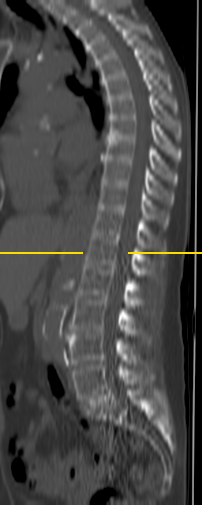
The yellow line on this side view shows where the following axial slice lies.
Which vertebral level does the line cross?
The line runs through the body of L1.
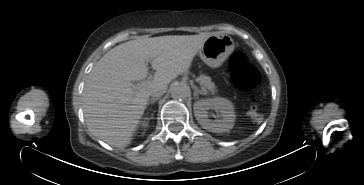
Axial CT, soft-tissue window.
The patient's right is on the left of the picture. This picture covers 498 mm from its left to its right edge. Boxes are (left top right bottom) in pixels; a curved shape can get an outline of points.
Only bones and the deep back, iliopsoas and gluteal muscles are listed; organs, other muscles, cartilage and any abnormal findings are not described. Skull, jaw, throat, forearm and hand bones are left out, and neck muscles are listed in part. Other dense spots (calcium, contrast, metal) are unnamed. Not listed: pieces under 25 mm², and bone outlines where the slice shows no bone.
On this slice:
Part of T12: (175 151 181 158)
L1 vertebra: (152 101 201 142)
Left 9th rib: (265 65 270 72)
Left 10th rib: (272 87 275 98)
Left 11th rib: (256 123 265 134)
Left 12th rib: (219 142 235 145)
Right 8th rib: (85 64 91 72)
Right 9th rib: (78 83 82 92)
Right 10th rib: (79 109 82 121)
Right 11th rib: (99 141 110 149)
Right 12th rib: (132 145 142 149)
Left humerus: (323 119 345 143)
Right humerus: (16 110 34 124)
Left deep back muscles: (183 138 226 161)
Right deep back muscles: (129 143 173 163)